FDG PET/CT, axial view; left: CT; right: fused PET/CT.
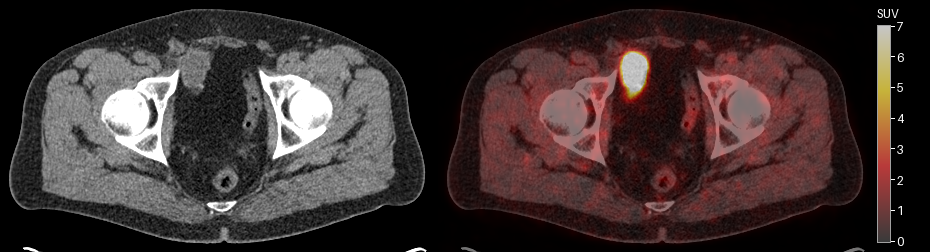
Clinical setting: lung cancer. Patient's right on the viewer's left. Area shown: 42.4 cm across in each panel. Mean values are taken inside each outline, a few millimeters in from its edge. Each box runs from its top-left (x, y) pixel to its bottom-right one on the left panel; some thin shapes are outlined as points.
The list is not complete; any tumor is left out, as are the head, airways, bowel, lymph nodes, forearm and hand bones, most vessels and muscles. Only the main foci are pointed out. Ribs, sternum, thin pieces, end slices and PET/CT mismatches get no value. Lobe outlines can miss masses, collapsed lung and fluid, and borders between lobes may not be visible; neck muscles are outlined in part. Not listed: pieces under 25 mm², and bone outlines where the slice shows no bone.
The slice passes through the pelvis.
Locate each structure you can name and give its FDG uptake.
Structures:
- Bladder: (182, 52) to (209, 91); peak above the display maximum of SUV 7
- Left external iliac or femoral artery: (288, 51) to (300, 60)
- Right external iliac or femoral artery: (133, 52) to (146, 62)
- Left external iliac or femoral vein: (276, 55) to (287, 70)
- Right external iliac or femoral vein: (147, 55) to (160, 70)
- Left gluteus maximus: (241, 155) to (390, 219); mean SUV 0.8
- Right gluteus maximus: (47, 160) to (198, 222); mean SUV 0.7
- Left gluteus medius: (335, 92) to (387, 160); mean SUV 0.9
- Right gluteus medius: (42, 101) to (92, 165); mean SUV 0.9
- Left gluteus minimus: outline (356, 85) (364, 89) (357, 119) (334, 144) (319, 148) (325, 135) (341, 119) (351, 89); mean SUV 1.0
- Right gluteus minimus: outline (82, 117) (86, 117) (97, 132) (115, 143) (116, 150) (108, 150) (88, 139) (79, 127) (79, 120); mean SUV 1.0
- Left iliopsoas muscle: (288, 51) to (347, 79); mean SUV 1.0
- Right iliopsoas muscle: (90, 52) to (138, 80); mean SUV 0.7
- Left pelvic bone around the acetabulum: (259, 71) to (326, 157); mean SUV 1.0
- Right iliac bone, acetabulum and superior pubic ramus: (117, 69) to (178, 164); mean SUV 1.1
- Sacrum: (208, 202) to (235, 211)
- Left femur: (289, 86) to (333, 128); mean SUV 0.5
- Right femur: (101, 88) to (149, 136); mean SUV 0.7